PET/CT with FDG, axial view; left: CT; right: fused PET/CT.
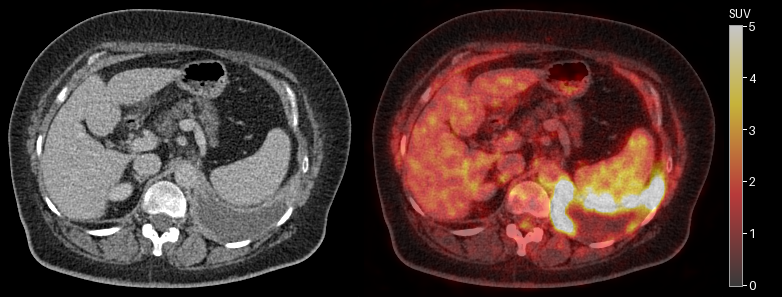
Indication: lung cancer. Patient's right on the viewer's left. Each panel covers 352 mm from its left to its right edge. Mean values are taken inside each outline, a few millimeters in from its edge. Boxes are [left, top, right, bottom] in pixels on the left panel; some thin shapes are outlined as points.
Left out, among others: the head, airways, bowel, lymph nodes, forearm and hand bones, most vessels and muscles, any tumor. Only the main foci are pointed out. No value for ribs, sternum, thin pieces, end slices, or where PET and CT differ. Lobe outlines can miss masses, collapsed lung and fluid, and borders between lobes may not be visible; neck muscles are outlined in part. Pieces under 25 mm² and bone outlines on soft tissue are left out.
Abdominal level.
The right adrenal gland is at [132, 172, 145, 182]. Right kidney: [108, 183, 133, 200]. The liver is at [42, 68, 179, 219], SUVmean about 2.0. The pancreas is at [154, 98, 219, 145], SUVmean about 1.0. Spleen [211, 128, 290, 205]: SUVmean about 2.8 away from the focus. Stomach, [174, 60, 227, 99] and [132, 97, 151, 116], SUVmean about 1.2. Aorta, [174, 161, 196, 187], SUVmean about 2.1. The inferior vena cava is at [134, 154, 161, 174], SUVmean about 1.5. The portal and splenic vein is at [179, 118, 205, 148] and [131, 135, 159, 151], SUVmean about 1.6. The left deep back muscles are at [168, 237, 216, 265], SUVmean about 1.1. Right deep back muscles, [82, 232, 150, 261], SUVmean about 0.8. The vertebrae (parts of two levels) are at [144, 182, 185, 216] and [143, 223, 149, 233] and [170, 228, 179, 239] and [144, 230, 176, 255], SUVmean about 2.2. Right ribs at [59, 88, 67, 100] and [37, 135, 41, 153] and [45, 197, 59, 214] and [88, 228, 116, 234]. Left ribs at [303, 157, 307, 171] and [279, 208, 292, 224] and [228, 240, 250, 247].
Increased uptake at the edge of the spleen covers [213, 174, 300, 212] (peak over SUV 5, where the scale ends).
There is also increased uptake at [186, 178, 209, 232] (peak over SUV 5, where the scale ends).